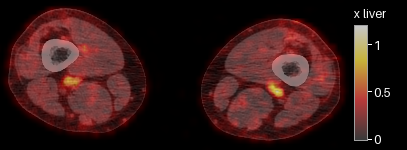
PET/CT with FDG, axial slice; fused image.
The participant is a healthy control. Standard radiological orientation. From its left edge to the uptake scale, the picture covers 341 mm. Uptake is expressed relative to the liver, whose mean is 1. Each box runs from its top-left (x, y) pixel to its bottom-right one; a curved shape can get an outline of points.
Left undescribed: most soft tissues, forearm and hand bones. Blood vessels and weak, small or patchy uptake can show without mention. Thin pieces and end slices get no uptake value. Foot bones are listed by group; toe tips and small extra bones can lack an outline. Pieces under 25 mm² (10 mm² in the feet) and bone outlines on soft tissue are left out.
The slice passes through the thighs.
The left femur is at (272, 54) to (308, 86), mean uptake 0.1 times the liver's. Right femur (41, 39) to (78, 71): mean uptake 0.1 times the liver's.